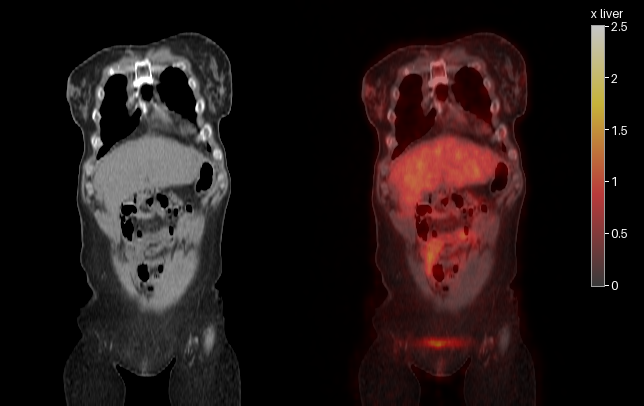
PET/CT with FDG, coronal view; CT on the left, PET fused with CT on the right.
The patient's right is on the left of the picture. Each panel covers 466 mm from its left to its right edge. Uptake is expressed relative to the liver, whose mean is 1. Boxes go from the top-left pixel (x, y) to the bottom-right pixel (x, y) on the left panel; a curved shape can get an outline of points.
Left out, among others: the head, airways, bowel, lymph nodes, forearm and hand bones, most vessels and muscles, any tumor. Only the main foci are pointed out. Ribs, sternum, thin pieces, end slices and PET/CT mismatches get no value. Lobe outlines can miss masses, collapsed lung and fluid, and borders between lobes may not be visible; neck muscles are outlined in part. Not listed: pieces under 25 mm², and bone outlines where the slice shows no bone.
The plane lies in the front part of the trunk.
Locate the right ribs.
At (98, 91) to (104, 96) and (92, 112) to (100, 121) and (92, 137) to (96, 143).
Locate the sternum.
At (134, 59) to (151, 86) and (142, 103) to (145, 108).
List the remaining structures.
Right middle lobe: (98, 97) to (139, 155); mean uptake 0.2 times the liver's
Liver: (93, 137) to (206, 211); here 0.9 times the whole liver's mean
Left upper lobe: (159, 69) to (195, 118); mean uptake 0.2 times the liver's
Left ribs: (178, 66) to (184, 68) and (188, 81) to (195, 86) and (195, 100) to (203, 111) and (203, 125) to (210, 136) and (214, 150) to (220, 158)
Right upper lobe: (104, 75) to (126, 99) and (141, 84) to (151, 96)
Stomach: (194, 162) to (215, 193); mean uptake 0.3 times the liver's